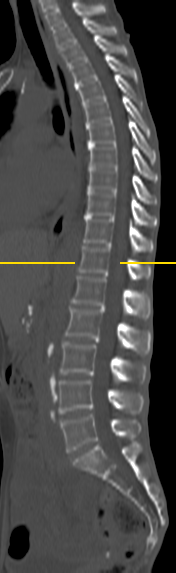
Sagittal CT along the spine; the yellow line, broken over the vertebra, marks the level of the next picture.
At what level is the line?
The line crosses the T12 vertebral body.
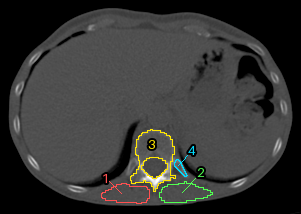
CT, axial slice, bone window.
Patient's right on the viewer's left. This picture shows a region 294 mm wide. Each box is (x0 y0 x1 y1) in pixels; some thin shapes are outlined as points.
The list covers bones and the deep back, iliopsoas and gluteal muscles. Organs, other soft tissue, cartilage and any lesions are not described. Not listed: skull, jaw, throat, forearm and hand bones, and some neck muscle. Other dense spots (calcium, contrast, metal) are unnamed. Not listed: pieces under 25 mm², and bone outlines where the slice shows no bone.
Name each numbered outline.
1: right deep back muscles
2: left deep back muscles
3: T12 vertebra
4: left 12th rib
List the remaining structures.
Left 7th rib: (248 44 263 54)
Left 8th rib: (270 72 278 81)
Left 9th rib: (281 99 286 114)
Left 10th rib: (273 138 281 154)
Left 11th rib: (230 178 246 186)
Right 7th rib: (30 52 41 65)
Right 8th rib: (16 81 23 94)
Right 9th rib: (13 115 18 132)
Right 10th rib: (27 155 38 169)
Right 11th rib: (67 186 86 192)
Right 12th rib: (127 160 135 174)